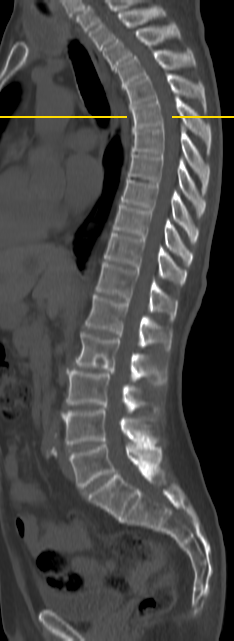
The yellow line on this side view shows where the following axial slice lies.
The line crosses the T6 vertebral body.
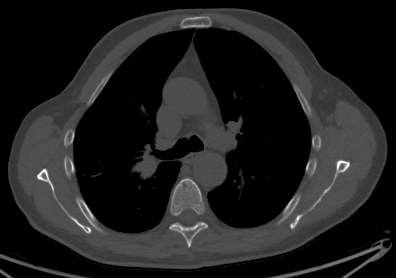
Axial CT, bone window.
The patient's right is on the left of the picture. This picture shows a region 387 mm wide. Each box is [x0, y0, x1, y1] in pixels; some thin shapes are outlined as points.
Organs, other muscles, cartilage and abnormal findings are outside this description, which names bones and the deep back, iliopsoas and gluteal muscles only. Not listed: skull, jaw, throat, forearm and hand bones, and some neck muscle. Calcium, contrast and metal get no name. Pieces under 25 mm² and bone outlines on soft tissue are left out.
| Structure | Location |
|---|---|
| T6 vertebra | [170, 178, 203, 215] and [169, 223, 207, 245] |
| left 3rd rib | [295, 89, 311, 116] |
| left 4th rib | [312, 137, 320, 150] |
| left 5th rib | [305, 161, 315, 176] |
| left 6th rib | [276, 197, 298, 224] |
| right 3rd rib | [86, 77, 107, 107] |
| right 4th rib | [64, 131, 73, 147] |
| right 5th rib | [64, 159, 73, 179] |
| right 6th rib | [77, 199, 104, 233] |
| sternum | [181, 16, 211, 27] |
| left scapula | outline 338,160 349,162 349,166 335,177 332,185 320,200 291,228 290,225 295,217 306,211 331,183 |
| right scapula | outline 42,169 46,169 57,199 70,215 91,229 90,233 84,231 63,210 53,195 50,185 38,179 37,174 |
| left deep back muscles | [195, 231, 226, 250] |
| right deep back muscles | [153, 232, 184, 250] |